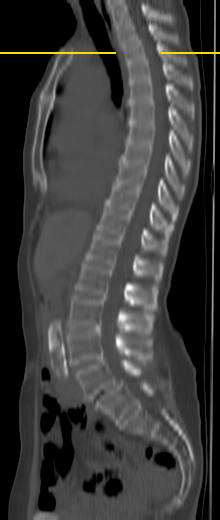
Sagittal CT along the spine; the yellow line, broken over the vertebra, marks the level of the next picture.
The slice is at T3.
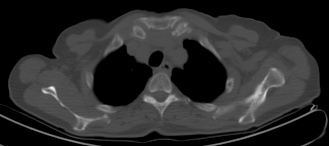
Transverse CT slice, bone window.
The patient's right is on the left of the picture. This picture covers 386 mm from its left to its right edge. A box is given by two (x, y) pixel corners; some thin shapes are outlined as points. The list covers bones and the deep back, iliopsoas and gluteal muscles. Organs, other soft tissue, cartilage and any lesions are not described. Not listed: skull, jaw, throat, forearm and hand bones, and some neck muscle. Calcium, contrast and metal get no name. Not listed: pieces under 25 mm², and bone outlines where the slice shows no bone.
T3: (148, 73)-(171, 92) and outline (169, 95) (183, 98) (185, 102) (171, 101) (161, 115) (154, 105) (144, 101) (146, 97) (150, 97) (158, 102) (163, 102). The left rib 1 is at (200, 39)-(219, 58). The left rib 2 is at (226, 79)-(232, 92). Left rib 3: (196, 103)-(214, 110). Right rib 1 at (105, 37)-(122, 55). Right rib 2 at (87, 74)-(92, 87). Right rib 3: (99, 105)-(114, 112). The sternum is at (139, 17)-(179, 28). The left clavicle is at (171, 20)-(193, 35). Right clavicle at (129, 24)-(146, 38). Left humerus at (277, 67)-(285, 79). Left scapula at outline (272, 67) (282, 74) (284, 83) (268, 89) (265, 102) (254, 120) (239, 121) (248, 108) (245, 104) (237, 105) (232, 111) (214, 115) (219, 107) (250, 95) (253, 86). Right scapula at outline (50, 85) (55, 87) (59, 99) (72, 111) (85, 116) (106, 113) (109, 120) (92, 120) (83, 129) (74, 129) (75, 118) (72, 113) (52, 95) (42, 91) (42, 88). Left paraspinal muscles: (165, 104)-(188, 121). Right paraspinal muscles at (131, 105)-(157, 121).